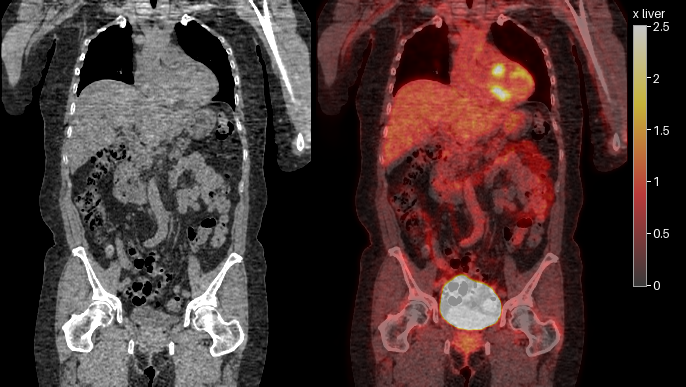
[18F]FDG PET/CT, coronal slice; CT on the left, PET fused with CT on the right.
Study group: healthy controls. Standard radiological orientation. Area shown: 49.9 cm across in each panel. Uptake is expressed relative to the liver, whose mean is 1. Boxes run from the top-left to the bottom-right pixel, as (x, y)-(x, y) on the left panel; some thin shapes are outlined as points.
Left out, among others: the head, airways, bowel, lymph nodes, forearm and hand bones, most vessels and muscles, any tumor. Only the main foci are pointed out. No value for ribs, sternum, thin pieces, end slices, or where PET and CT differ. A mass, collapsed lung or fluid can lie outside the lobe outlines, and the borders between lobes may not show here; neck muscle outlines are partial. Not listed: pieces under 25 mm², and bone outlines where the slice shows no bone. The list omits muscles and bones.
The plane lies in the middle of the trunk.
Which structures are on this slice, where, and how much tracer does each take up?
Anatomy and uptake:
- Urinary bladder: (158, 315)-(176, 323); above 2.5 times the liver's mean, the top of the scale
- Liver: (67, 81)-(193, 173); here 1.0 times the whole liver's mean
- Left lower lobe: (229, 103)-(234, 109)
- Right lower lobe: (77, 89)-(80, 94)
- Right middle lobe: (77, 62)-(132, 90); mean uptake 0.3 times the liver's
- Left upper lobe: (175, 22)-(233, 103); mean uptake 0.2 times the liver's
- Right upper lobe: (84, 25)-(131, 63); mean uptake 0.2 times the liver's
- Pancreas: (127, 154)-(151, 185) and (174, 139)-(188, 159); mean uptake 0.6 times the liver's
- Stomach: (187, 110)-(215, 138); mean uptake 0.7 times the liver's
- Left thyroid lobe: (154, 0)-(164, 12)
- Right thyroid lobe: (140, 0)-(151, 12); mean uptake 0.6 times the liver's
- Myocardium: outline (185, 62) (201, 62) (209, 67) (217, 78) (217, 91) (213, 97) (204, 103) (188, 105) (178, 100) (171, 93) (171, 89) (175, 89) (191, 100) (199, 100) (212, 90) (212, 79) (201, 66) (188, 66) (187, 69) (179, 74) (174, 72) (176, 67); mean uptake 1.3 times the liver's
- Right atrium: (133, 67)-(168, 102); mean uptake 0.9 times the liver's
- Left ventricle: (169, 67)-(212, 99); mean uptake 1.2 times the liver's
- Right ventricle: (169, 97)-(177, 100)
- Aorta: (142, 35)-(168, 85) and (147, 180)-(167, 220); mean uptake 0.8 times the liver's
- Left iliac artery: (173, 286)-(179, 292)
- Right iliac artery: (143, 221)-(167, 245) and (122, 279)-(129, 283); mean uptake 0.8 times the liver's
- Left external iliac vein: (182, 290)-(189, 297)
- Right iliac vein: (117, 283)-(123, 291)
- Portal and splenic vein: outline (121, 126) (127, 126) (132, 141) (148, 151) (151, 155) (150, 159) (147, 159) (133, 149) (126, 135) (121, 131) and (168, 152)-(173, 159)
- Pulmonary artery: (161, 47)-(177, 62); mean uptake 0.8 times the liver's
Increased uptake in or close to the urinary bladder lies at (124, 276)-(184, 329); peak above 2.5 times the liver's mean, the top of the scale. The bladder's uptake reaches beyond its CT outline.